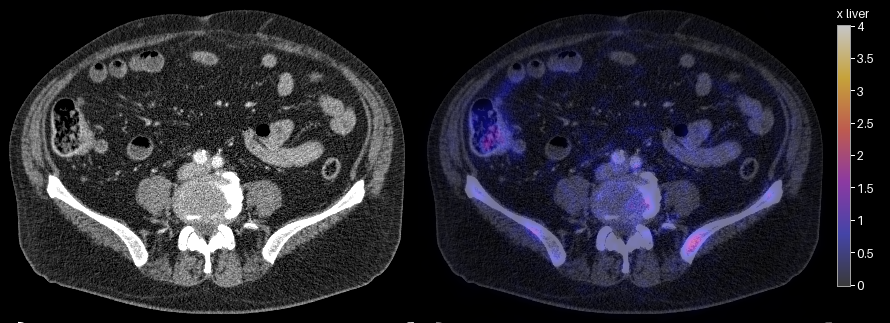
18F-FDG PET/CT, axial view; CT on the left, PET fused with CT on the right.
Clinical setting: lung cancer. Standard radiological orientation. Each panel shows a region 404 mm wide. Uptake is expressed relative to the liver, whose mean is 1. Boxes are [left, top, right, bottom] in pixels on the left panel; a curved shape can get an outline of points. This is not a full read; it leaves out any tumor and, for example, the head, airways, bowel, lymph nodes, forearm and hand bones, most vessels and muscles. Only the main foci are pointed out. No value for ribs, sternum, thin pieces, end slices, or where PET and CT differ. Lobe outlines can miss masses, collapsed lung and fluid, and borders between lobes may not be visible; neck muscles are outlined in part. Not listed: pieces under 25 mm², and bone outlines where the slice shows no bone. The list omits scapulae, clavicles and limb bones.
Level of the iliac crests.
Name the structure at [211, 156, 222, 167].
Left iliac artery.
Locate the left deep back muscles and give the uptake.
At [216, 250, 264, 286]; mean uptake 0.2 times the liver's.
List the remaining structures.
Right deep back muscles: [150, 247, 201, 284]; mean uptake 0.2 times the liver's
Left psoas: [246, 181, 279, 215]; mean uptake 0.2 times the liver's
Left hip bone: outline 359,181 362,181 361,200 291,235 279,248 272,263 263,257 263,247 276,231 329,210; mean uptake 1.1 times the liver's
Right gluteus medius: outline 59,205 67,205 112,231 124,244 127,252 124,257 66,220 57,209; mean uptake 0.2 times the liver's
Vertebrae (parts of two levels): [220, 173, 241, 218] and [245, 224, 255, 227] and [219, 225, 235, 249] and [179, 227, 192, 249] and outline 193,233 206,245 217,233 221,233 224,238 225,246 217,247 209,253 209,272 203,271 205,255 188,246 188,239; mean uptake 0.4 times the liver's
Right iliac vein: [179, 164, 196, 178]
Left iliac vein: [197, 165, 209, 172]
Right hip bone: outline 49,176 55,176 83,207 132,231 147,253 144,263 139,266 134,263 125,242 104,224 65,201 51,197; mean uptake 0.6 times the liver's
Right iliac artery: [193, 150, 207, 164]
Right psoas: [139, 176, 170, 214]; mean uptake 0.3 times the liver's
Left gluteus medius: outline 333,218 342,220 322,237 285,254 283,250 288,242 303,231